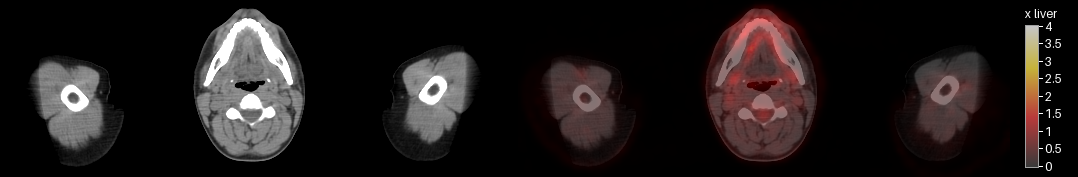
[18F]FDG PET/CT, axial view; CT on the left, PET fused with CT on the right.
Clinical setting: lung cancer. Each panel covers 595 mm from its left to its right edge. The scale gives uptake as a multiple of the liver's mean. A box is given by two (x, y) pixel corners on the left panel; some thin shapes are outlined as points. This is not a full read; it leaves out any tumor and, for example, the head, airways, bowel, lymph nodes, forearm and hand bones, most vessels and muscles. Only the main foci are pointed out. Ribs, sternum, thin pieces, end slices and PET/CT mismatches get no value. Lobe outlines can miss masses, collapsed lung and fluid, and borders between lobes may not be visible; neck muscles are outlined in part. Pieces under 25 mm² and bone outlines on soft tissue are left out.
Level of the middle cervical spine.
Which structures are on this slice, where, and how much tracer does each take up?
Anatomy and uptake:
- Left humerus: (419, 76)-(446, 104); mean uptake 0.3 times the liver's
- Right humerus: (61, 85)-(87, 110); mean uptake 0.3 times the liver's
- Cervical vertebrae (parts of two levels): (241, 94)-(262, 108) and (260, 107)-(274, 119) and (227, 108)-(238, 118) and (234, 114)-(240, 118)
A focus of increased uptake lies at the level of the middle of the neck, over 4 cm in front of the spine, at (237, 45)-(241, 50); peak uptake 1.6 times the liver's mean.